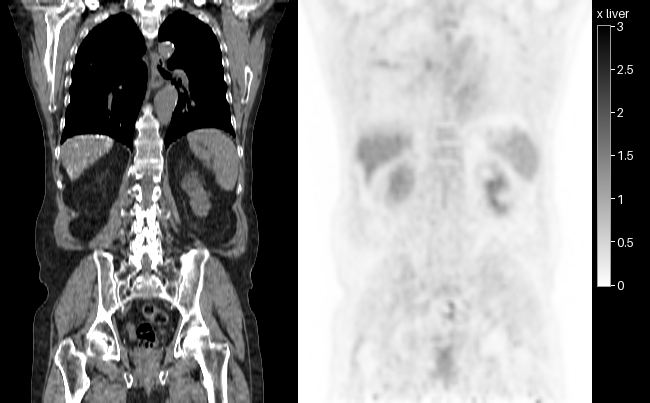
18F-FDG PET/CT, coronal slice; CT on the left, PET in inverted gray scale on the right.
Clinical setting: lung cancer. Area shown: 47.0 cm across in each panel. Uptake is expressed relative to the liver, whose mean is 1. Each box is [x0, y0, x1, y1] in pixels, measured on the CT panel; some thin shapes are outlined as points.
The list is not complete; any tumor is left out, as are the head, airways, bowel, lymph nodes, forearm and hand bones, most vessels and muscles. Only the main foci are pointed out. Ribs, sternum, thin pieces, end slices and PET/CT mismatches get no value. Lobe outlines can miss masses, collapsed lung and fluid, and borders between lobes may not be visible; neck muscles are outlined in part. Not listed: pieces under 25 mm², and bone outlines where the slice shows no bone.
The plane lies in the back part of the trunk.
On this slice:
- Left kidney: [181, 172, 210, 215]; mean uptake 1.1 times the liver's
- Liver: [61, 137, 112, 180]; mean uptake on this slice 1.1 times the whole liver's mean
- Left lower lobe: [165, 81, 234, 146]; mean uptake 0.3 times the liver's
- Right lower lobe: [61, 62, 146, 149]; mean uptake 0.4 times the liver's
- Left upper lobe: [159, 9, 226, 93]; mean uptake 0.3 times the liver's
- Right upper lobe: [75, 12, 145, 71]; mean uptake 0.3 times the liver's
- Spleen: [188, 128, 237, 190]; mean uptake 0.8 times the liver's
- Aorta: [155, 84, 177, 124] and [159, 44, 172, 58]; mean uptake 0.8 times the liver's
- Pulmonary artery: [176, 69, 187, 83]
- Left gluteus medius: [207, 259, 240, 340]; mean uptake 0.3 times the liver's
- Right gluteus medius: [56, 256, 94, 343]; mean uptake 0.3 times the liver's
- Left gluteus minimus: [200, 294, 222, 340]; mean uptake 0.4 times the liver's
- Right gluteus minimus: outline 92,303 95,303 96,311 90,327 84,336 75,336 87,321
- Left psoas: [166, 194, 174, 211]
- Left ilium and acetabulum: [174, 250, 209, 358]; mean uptake 0.4 times the liver's
- Left inferior pubic (ischiopubic) ramus: [159, 372, 167, 383]
- Right ilium and acetabulum: [87, 250, 119, 361]; mean uptake 0.4 times the liver's
- Right inferior pubic (ischiopubic) ramus and ischium: [124, 372, 132, 386]
- Sacrum: [114, 259, 181, 305]; mean uptake 0.5 times the liver's
- Left clavicle: [195, 0, 204, 5]
- Right clavicle: [86, 0, 98, 8]
- Left femur: [183, 334, 229, 402]; mean uptake 0.2 times the liver's
- Right femur: [55, 337, 107, 402]; mean uptake 0.2 times the liver's
- Left humerus: [232, 0, 259, 11]; mean uptake 0.1 times the liver's
- Right humerus: [37, 0, 63, 11]; mean uptake 0.2 times the liver's
- Left scapula: [244, 66, 251, 102] and [233, 6, 247, 18] and [215, 0, 221, 2]
- Right scapula: outline 64,0 68,0 69,3 84,3 84,8 80,15 70,15 61,25 58,34 53,84 55,108 51,111 49,108 51,84 45,68 45,53 48,46 48,28 45,21 45,12 56,12 57,9 61,8; mean uptake 0.4 times the liver's
- Vertebrae (parts of 12 levels): [140, 0, 145, 2] and [125, 0, 171, 18] and [141, 19, 158, 33] and [146, 34, 155, 36] and [137, 109, 156, 124] and [135, 125, 161, 143] and [134, 147, 162, 165] and [133, 166, 161, 180] and [128, 184, 140, 199] and [153, 187, 159, 199] and [129, 203, 169, 230] and [121, 209, 127, 215] and [132, 222, 160, 249] and [129, 241, 161, 258]; mean uptake 0.7 times the liver's
- Right ribs: [95, 12, 107, 21] and [135, 16, 139, 21] and [80, 28, 87, 36] and [71, 47, 76, 55] and [66, 62, 71, 71] and [65, 78, 70, 86] and [64, 97, 68, 105] and [61, 119, 64, 130] and [56, 147, 58, 158] and [129, 169, 131, 174] and [58, 181, 60, 186]
- Left ribs: [173, 0, 182, 5] and [199, 12, 207, 21] and [213, 28, 219, 33] and [220, 44, 226, 52] and [222, 59, 227, 68] and [225, 75, 229, 83] and [226, 94, 231, 102] and [231, 116, 235, 130] and [238, 147, 242, 155] and [238, 184, 240, 193]